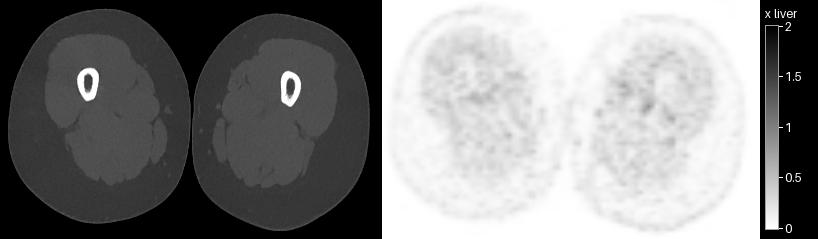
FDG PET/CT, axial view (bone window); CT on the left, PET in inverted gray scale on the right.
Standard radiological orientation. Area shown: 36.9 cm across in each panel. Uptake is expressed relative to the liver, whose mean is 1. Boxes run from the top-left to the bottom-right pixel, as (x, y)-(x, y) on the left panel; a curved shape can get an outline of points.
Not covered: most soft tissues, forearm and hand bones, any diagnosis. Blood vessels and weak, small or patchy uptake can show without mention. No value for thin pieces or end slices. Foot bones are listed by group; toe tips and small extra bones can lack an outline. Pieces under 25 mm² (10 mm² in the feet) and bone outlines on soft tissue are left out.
Thighs.
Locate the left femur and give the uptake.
At (280, 69)-(302, 106); mean uptake 0.2 times the liver's.
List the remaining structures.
Right femur: (77, 66)-(99, 100); mean uptake 0.2 times the liver's